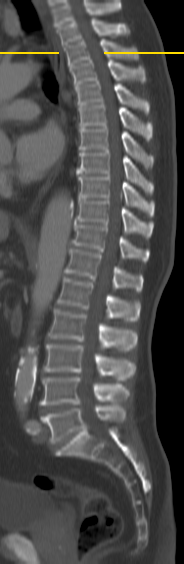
The yellow line on this side view shows where the following axial slice lies.
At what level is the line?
The slice is at T3.
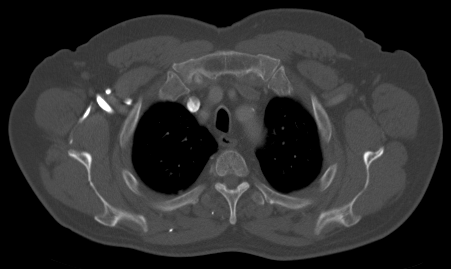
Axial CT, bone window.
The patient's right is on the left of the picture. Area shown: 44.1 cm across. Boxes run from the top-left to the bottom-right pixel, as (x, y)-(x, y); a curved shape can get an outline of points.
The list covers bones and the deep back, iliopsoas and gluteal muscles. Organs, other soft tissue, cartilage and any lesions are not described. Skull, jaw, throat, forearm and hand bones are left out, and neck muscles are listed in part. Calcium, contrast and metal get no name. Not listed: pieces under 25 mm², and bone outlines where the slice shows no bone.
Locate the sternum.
At (190, 51)-(258, 78).
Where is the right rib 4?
Outline (200, 186) (203, 188) (193, 202) (170, 210) (156, 207) (159, 203) (169, 202).
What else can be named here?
Left rib 2: (311, 95)-(331, 141)
Left scapula: outline (380, 147) (383, 153) (370, 164) (366, 189) (352, 207) (358, 220) (348, 226) (331, 222) (317, 232) (316, 223) (322, 211) (349, 202) (364, 188) (363, 153)
Right rib 1: (159, 65)-(177, 94)
Right rib 3: (124, 171)-(138, 193)
Left rib 1: (272, 70)-(292, 96)
Right scapula: outline (71, 147) (91, 155) (91, 180) (99, 194) (115, 207) (142, 215) (145, 230) (131, 220) (124, 219) (111, 226) (95, 218) (103, 212) (103, 204) (88, 181) (85, 167) (69, 155)
Part of T4: (253, 192)-(263, 204)
Left rib 3: (321, 165)-(335, 190)
Left rib 4: outline (257, 183) (278, 194) (298, 200) (309, 200) (309, 204) (291, 208) (270, 202) (266, 200)
Right paraspinal muscles: (195, 195)-(227, 222)
Right rib 2: (121, 102)-(140, 145)
T3: (216, 151)-(247, 176) and outline (216, 183) (221, 183) (227, 189) (235, 189) (247, 183) (249, 185) (235, 203) (234, 224) (230, 222) (230, 205) (224, 195) (216, 190)
Left paraspinal muscles: (238, 195)-(269, 221)
Right clavicle: (193, 75)-(202, 83)